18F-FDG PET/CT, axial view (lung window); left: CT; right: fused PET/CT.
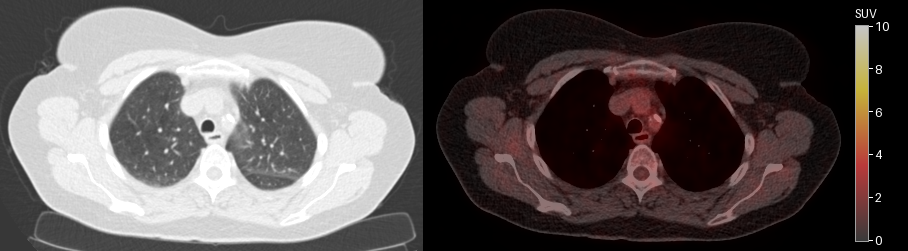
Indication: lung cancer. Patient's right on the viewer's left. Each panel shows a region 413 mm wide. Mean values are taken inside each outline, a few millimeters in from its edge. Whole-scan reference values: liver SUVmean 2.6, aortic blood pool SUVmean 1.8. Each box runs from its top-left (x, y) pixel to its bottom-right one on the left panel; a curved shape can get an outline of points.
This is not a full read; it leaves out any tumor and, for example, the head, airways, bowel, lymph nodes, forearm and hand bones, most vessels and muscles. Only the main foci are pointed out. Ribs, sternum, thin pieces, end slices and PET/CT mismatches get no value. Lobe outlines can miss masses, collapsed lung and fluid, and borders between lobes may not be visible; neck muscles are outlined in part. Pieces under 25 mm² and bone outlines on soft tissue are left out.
The slice passes through the chest.
Anatomy and uptake:
- Lower lobe of the left lung: (243, 173) to (294, 189)
- Upper lobe of the left lung: (225, 78) to (316, 180); mean SUV 0.5, well below the liver
- Upper lobe of the right lung: (109, 72) to (205, 186); mean SUV 0.4, well below the liver
- Left paraspinal muscles: (217, 189) to (248, 211); mean SUV 0.6
- Right paraspinal muscles: (177, 187) to (208, 209); mean SUV 0.6
- Left scapula: outline (344, 163) (353, 164) (354, 168) (342, 172) (337, 177) (333, 187) (307, 208) (304, 219) (283, 223) (289, 215) (300, 211) (323, 194) (332, 185) (339, 167)
- Right scapula: outline (69, 154) (83, 155) (97, 183) (116, 198) (138, 205) (142, 213) (111, 209) (110, 197) (91, 179) (82, 163) (68, 158)
- Sternum: (187, 59) to (246, 75)
- Vertebra: (192, 145) to (234, 200); mean SUV 1.4
- Right ribs: (123, 68) to (154, 97) and (100, 125) to (107, 147) and (108, 156) to (125, 178)
- Left ribs: (282, 82) to (307, 115) and (319, 135) to (325, 154) and (302, 164) to (319, 184)